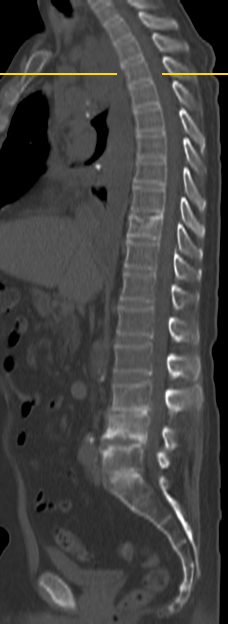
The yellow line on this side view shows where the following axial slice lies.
The line runs through the body of T4.
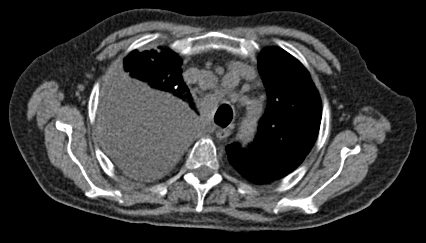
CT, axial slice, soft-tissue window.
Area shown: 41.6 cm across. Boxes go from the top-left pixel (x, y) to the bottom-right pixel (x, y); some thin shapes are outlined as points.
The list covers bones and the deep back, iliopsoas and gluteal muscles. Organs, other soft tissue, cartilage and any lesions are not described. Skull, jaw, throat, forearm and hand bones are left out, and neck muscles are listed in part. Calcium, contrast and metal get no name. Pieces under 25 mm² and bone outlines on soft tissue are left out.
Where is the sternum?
At (185, 32) to (246, 52).
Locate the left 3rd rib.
At (318, 103) to (327, 150).
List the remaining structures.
T4 vertebra: (186, 139) to (217, 169) and outline (185, 177) (198, 182) (200, 185) (221, 179) (207, 190) (202, 197) (201, 208) (197, 210) (195, 208) (199, 202) (199, 194) (194, 186) (186, 181)
Right 2nd rib: (127, 35) to (156, 51)
Left 2nd rib: (277, 41) to (307, 67)
Left scapula: outline (344, 147) (358, 147) (359, 150) (348, 155) (338, 175) (315, 194) (312, 199) (314, 211) (307, 212) (296, 205) (278, 205) (283, 198) (305, 198) (329, 180) (340, 166) (341, 150)
Right scapula: outline (58, 121) (71, 127) (71, 152) (90, 181) (101, 189) (119, 191) (118, 196) (87, 194) (89, 183) (69, 155) (69, 139) (65, 132) (56, 127)
Left 4th rib: (276, 168) to (304, 190)
Right 3rd rib: (90, 85) to (98, 122)
Right deep back muscles: (168, 186) to (196, 205)
Left deep back muscles: (207, 188) to (238, 207)
Part of T5: (185, 174) to (198, 181) and (209, 174) to (219, 181)
Right 5th rib: (161, 186) to (166, 193)
Right 4th rib: (96, 149) to (113, 176)